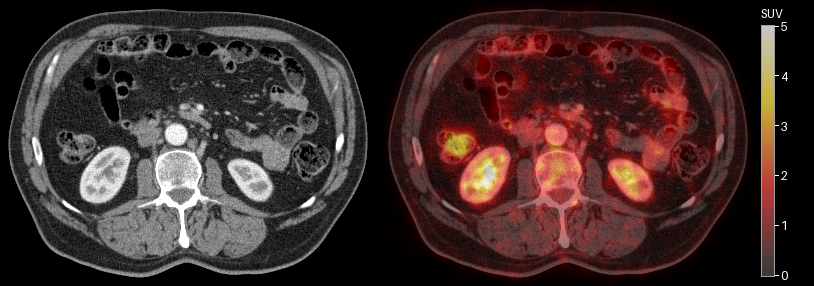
PET/CT with FDG, axial view; CT on the left, PET fused with CT on the right.
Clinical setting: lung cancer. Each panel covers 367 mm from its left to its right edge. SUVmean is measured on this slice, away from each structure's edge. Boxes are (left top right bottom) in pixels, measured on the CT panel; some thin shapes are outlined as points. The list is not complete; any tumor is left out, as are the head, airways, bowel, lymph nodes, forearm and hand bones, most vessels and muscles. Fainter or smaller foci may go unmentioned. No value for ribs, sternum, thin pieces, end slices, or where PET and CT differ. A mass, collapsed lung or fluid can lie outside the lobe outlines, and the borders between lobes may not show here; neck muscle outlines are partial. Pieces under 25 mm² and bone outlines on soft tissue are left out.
Abdominal level.
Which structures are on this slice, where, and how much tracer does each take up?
On this slice:
Left kidney: (228 158 271 200); mean SUV 2.7
Right kidney: (80 146 130 202); mean SUV 3.1
Aorta: (165 123 187 145); mean SUV 1.9
IVC: (138 129 159 145); mean SUV 1.4
Left paraspinal muscles: (189 206 262 253); mean SUV 0.7
Right paraspinal muscles: (101 210 177 254); mean SUV 0.7
Left psoas muscle: (206 158 222 193); mean SUV 0.6
Right psoas muscle: (137 160 153 196); mean SUV 0.7
Vertebra: outline 171,150 194,154 200,166 196,188 200,195 208,198 205,202 197,199 184,209 187,246 180,243 181,224 177,207 165,202 148,203 161,193 155,176 158,157; mean SUV 2.1
Right ribs: (32 137 40 162) and (63 200 79 211)
Left ribs: (337 134 342 149) and (302 197 313 206)
Increased uptake in or close to the right kidney lies at (102 164 114 187); peak above the display maximum of SUV 5.